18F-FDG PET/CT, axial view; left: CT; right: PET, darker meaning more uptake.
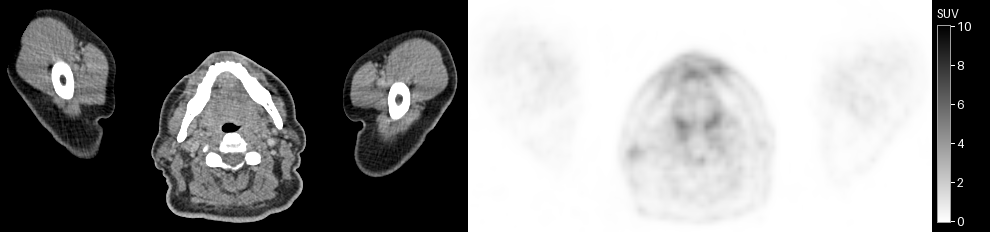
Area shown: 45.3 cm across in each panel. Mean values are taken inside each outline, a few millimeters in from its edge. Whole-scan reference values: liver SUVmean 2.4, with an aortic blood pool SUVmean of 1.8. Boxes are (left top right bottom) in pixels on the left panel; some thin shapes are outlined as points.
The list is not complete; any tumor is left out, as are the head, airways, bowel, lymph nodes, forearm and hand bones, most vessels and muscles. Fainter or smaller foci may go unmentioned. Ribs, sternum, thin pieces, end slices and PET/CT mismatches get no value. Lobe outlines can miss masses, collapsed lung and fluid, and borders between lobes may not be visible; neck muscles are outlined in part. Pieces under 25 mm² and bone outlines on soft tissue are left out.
Level of the upper cervical spine.
Left humerus (388 81 409 119): SUVmean about 0.7. The right humerus is at (52 61 73 99), SUVmean about 0.5. The cervical vertebrae (parts of two levels) are at (223 133 239 143) and (239 141 245 151) and (220 144 228 151) and (206 153 221 166) and (246 153 259 163) and (214 162 224 166).
There is a focus of increased uptake at the level of the upper neck, right of the midline, in front of the spine (peak SUV 4.9 in this picture), at (206 117 224 139). A focus of increased uptake lies at the level of the upper neck, left of the midline, in front of the spine, at (236 111 252 131); peak SUV 4.7 in this picture. There is a focus of increased uptake at the level of the upper neck, over 4 cm in front of the spine, near the midline (peak SUV 4.6 in this picture), at (214 64 237 80). A focus of increased uptake lies at the level of the upper neck, over 4 cm in front of the spine, at (240 65 255 74); peak SUV 4.3 in this picture.